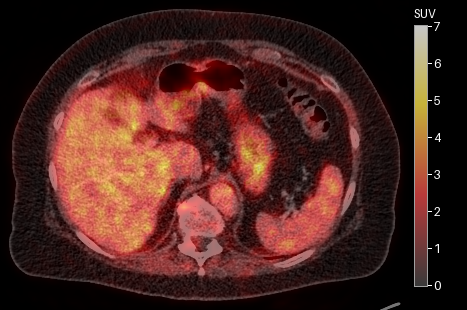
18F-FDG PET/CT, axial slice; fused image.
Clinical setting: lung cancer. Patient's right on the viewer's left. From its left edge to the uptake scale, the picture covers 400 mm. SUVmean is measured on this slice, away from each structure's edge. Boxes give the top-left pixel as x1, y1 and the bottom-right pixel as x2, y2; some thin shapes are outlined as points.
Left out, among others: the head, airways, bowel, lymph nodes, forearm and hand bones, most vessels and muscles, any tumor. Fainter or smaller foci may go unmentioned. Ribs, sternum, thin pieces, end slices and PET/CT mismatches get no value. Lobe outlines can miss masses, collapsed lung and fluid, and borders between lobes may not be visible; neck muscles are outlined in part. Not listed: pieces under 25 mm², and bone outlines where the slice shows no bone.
Abdominal level.
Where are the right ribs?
At x1=79 y1=73 x2=98 y2=85 and x1=54 y1=113 x2=63 y2=130 and x1=50 y1=163 x2=56 y2=189 and x1=77 y1=234 x2=113 y2=258.
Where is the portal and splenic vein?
At x1=131 y1=136 x2=158 y2=153 and x1=290 y1=205 x2=295 y2=212.
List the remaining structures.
Aorta: x1=210 y1=183 x2=238 y2=216; SUVmean 2.8, similar to the liver
Right deep back muscles: x1=142 y1=253 x2=195 y2=273; SUVmean 1.7
Left deep back muscles: x1=207 y1=256 x2=256 y2=276; SUVmean 1.3
Inferior vena cava: x1=168 y1=162 x2=189 y2=178; SUVmean 2.1, below the liver
Left ribs: x1=322 y1=77 x2=338 y2=92 and x1=350 y1=128 x2=358 y2=147 and x1=341 y1=183 x2=353 y2=215 and x1=274 y1=251 x2=312 y2=267
Right adrenal gland: x1=162 y1=180 x2=175 y2=204
Liver: x1=56 y1=85 x2=201 y2=252; SUVmean 3.2
Vertebrae (parts of three levels): outline 194,196 200,197 204,202 212,206 213,210 216,213 213,213 210,210 205,209 204,207 202,207 201,209 191,210 189,216 184,219 184,221 186,222 187,229 189,230 190,233 192,231 190,233 187,233 181,227 181,211 183,203 184,202 187,203 188,200 and x1=213 y1=228 x2=221 y2=235 and x1=179 y1=237 x2=193 y2=249 and x1=208 y1=240 x2=220 y2=249 and x1=179 y1=248 x2=221 y2=264 and x1=199 y1=268 x2=203 y2=275
Stomach: x1=156 y1=57 x2=247 y2=116 and x1=231 y1=117 x2=275 y2=193; SUVmean 2.1; in or next to it: peak SUV 5.5 in this picture
Spleen: x1=256 y1=165 x2=343 y2=253; SUVmean 2.5, below the liver